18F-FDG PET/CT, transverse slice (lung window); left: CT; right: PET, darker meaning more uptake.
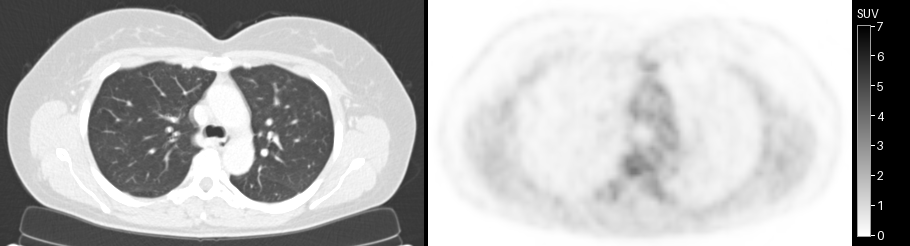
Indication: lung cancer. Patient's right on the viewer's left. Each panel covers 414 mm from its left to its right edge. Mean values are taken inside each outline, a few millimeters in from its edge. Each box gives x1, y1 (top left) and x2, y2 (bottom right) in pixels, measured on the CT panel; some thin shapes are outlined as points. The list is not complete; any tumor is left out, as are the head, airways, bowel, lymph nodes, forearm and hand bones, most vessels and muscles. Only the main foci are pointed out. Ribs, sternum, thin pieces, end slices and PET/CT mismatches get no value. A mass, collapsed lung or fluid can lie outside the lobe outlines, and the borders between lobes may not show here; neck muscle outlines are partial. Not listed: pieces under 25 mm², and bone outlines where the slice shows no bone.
Thoracic level.
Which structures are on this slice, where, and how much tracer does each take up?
Structures:
- Left lower lobe: x1=230 y1=172 x2=298 y2=202; SUVmean 0.6
- Right lower lobe: outline 184,177 178,185 163,195 153,196 152,198 131,195 133,191 139,189 164,188
- Left upper lobe: x1=230 y1=65 x2=333 y2=192; SUVmean 0.4
- Right upper lobe: x1=88 y1=62 x2=215 y2=193; SUVmean 0.4
- Aorta: x1=208 y1=85 x2=247 y2=130 and x1=224 y1=136 x2=253 y2=173; SUVmean 1.9
- Left deep back muscles: x1=210 y1=200 x2=241 y2=221; SUVmean 0.9
- Right deep back muscles: x1=170 y1=197 x2=201 y2=219; SUVmean 1.0
- Left scapula: x1=311 y1=158 x2=364 y2=207
- Right scapula: outline 57,148 66,151 74,174 108,208 108,212 105,212 101,205 80,186 72,174 69,164 57,156
- Sternum: x1=202 y1=57 x2=230 y2=70
- Vertebra: outline 207,149 216,152 218,182 235,197 236,207 218,195 202,198 193,193 181,202 173,201 177,191 193,182 194,159; SUVmean 2.6
- Right ribs: x1=100 y1=65 x2=118 y2=79 and x1=80 y1=103 x2=89 y2=135 and outline 94,171 120,193 136,202 147,204 130,205 113,198 97,181 and x1=168 y1=191 x2=176 y2=198
- Left ribs: x1=311 y1=76 x2=330 y2=95 and x1=334 y1=123 x2=341 y2=159 and outline 223,172 243,196 265,206 286,202 300,196 314,183 318,182 318,185 312,195 296,207 284,212 267,212 241,206 221,181